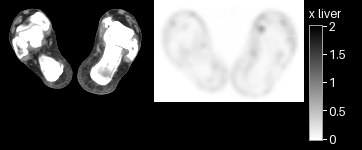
[18F]FDG PET/CT, axial slice; CT on the left, PET in inverted gray scale on the right.
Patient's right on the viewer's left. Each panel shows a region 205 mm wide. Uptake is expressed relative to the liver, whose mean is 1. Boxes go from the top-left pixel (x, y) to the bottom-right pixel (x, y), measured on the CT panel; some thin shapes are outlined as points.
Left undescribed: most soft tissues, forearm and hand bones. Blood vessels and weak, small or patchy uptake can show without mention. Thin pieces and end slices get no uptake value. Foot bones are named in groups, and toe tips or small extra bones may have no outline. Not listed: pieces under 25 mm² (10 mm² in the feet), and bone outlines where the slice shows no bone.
Ankle or foot level.
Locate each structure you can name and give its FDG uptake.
| Structure | Location | Uptake |
|---|---|---|
| left fibula | (126, 38) to (137, 58) | mean uptake 0.1 times the liver's |
| right fibula | (13, 36) to (28, 57) | mean uptake 0.1 times the liver's |
| left tibia | (104, 17) to (111, 27) | - |
| right tibia | (17, 12) to (48, 32) | mean uptake 0.2 times the liver's |
| left tarsal bones | (90, 21) to (133, 84) | mean uptake 0.1 times the liver's |
| right tarsal bones | (17, 23) to (43, 47) and (39, 55) to (62, 81) | mean uptake 0.1 times the liver's |